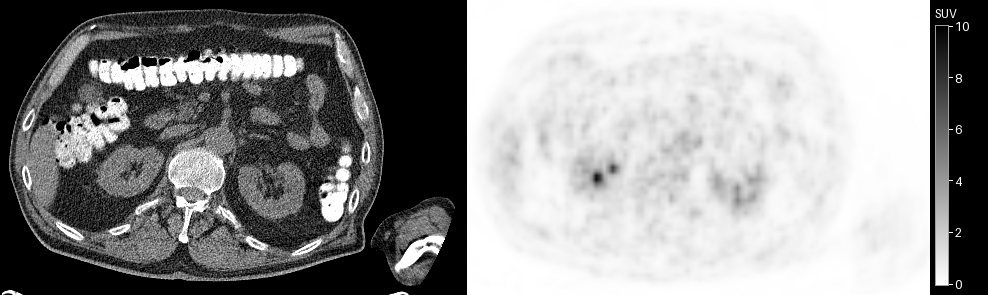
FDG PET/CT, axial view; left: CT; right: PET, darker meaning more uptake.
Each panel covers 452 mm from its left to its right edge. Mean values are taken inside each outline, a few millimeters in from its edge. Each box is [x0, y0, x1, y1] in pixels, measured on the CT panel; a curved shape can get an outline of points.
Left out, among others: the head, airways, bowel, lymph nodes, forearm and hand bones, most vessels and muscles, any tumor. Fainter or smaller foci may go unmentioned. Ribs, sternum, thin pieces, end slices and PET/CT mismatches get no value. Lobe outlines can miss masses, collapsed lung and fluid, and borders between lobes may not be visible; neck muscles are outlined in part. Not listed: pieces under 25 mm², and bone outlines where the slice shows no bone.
Abdominal level.
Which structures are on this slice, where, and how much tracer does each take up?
[{"structure": "left adrenal gland", "location": "[249, 133, 265, 138]"}, {"structure": "gallbladder", "location": "[81, 85, 102, 101]"}, {"structure": "left kidney", "location": "[238, 162, 305, 218]", "uptake": "SUVmean 2.1"}, {"structure": "right kidney", "location": "[98, 145, 163, 197]", "uptake": "SUVmean 2.5"}, {"structure": "liver", "location": "[29, 124, 57, 204]", "uptake": "SUVmean 1.6"}, {"structure": "pancreas", "location": "[172, 99, 200, 120]", "uptake": "SUVmean 1.1"}, {"structure": "aorta", "location": "[206, 127, 234, 152]", "uptake": "SUVmean 2.4"}, {"structure": "inferior vena cava", "location": "[164, 124, 188, 135]"}, {"structure": "left deep back muscles", "location": "[192, 218, 257, 266]", "uptake": "SUVmean 0.7"}, {"structure": "right deep back muscles", "location": "[107, 211, 179, 258]", "uptake": "SUVmean 0.7"}, {"structure": "left humerus", "location": "[395, 235, 443, 270]", "uptake": "SUVmean 0.4"}, {"structure": "vertebra", "location": "[169, 153, 225, 194] and outline 178,198 185,199 189,204 203,201 202,210 191,211 186,227 186,241 180,240 180,233 186,218 186,208 176,204", "uptake": "SUVmean 1.8"}, {"structure": "right ribs", "location": "[23, 110, 34, 129] and [23, 165, 31, 187] and [56, 222, 82, 238] and [109, 225, 128, 234]"}, {"structure": "left ribs", "location": "[358, 105, 368, 118] and [363, 142, 369, 161] and [349, 188, 359, 210] and [246, 236, 268, 249] and [293, 239, 320, 254]"}]
Increased uptake in or close to the left kidney lies at [268, 193, 272, 203]; peak SUV 4.9 in this picture. On PET there is increased uptake at [124, 170, 136, 186] and [141, 163, 151, 173], in or next to the right kidney (highest among them: peak SUV 9.5 in this picture).